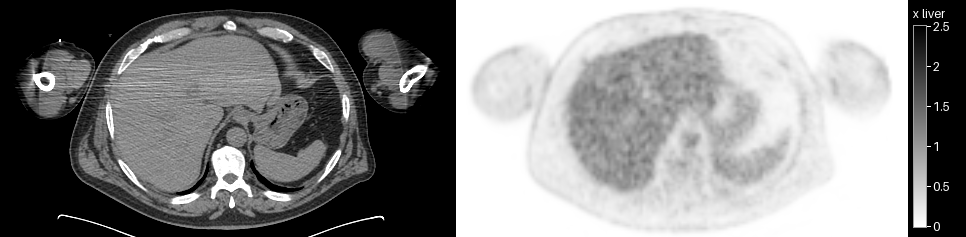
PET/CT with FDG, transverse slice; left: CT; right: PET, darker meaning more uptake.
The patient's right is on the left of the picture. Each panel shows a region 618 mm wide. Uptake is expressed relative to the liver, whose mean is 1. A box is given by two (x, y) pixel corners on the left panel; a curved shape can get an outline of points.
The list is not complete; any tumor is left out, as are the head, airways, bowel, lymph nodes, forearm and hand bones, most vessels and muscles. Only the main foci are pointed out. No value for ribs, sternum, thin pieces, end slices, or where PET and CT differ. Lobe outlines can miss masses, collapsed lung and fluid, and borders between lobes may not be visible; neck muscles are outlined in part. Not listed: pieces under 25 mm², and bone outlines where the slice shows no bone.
Level of the lung bases and upper abdomen.
[{"structure": "liver", "location": "(113, 36)-(280, 191)", "uptake": "here 1.0 times the whole liver's mean"}, {"structure": "lower lobe of the left lung", "location": "outline (250, 162) (253, 168) (265, 180) (286, 189) (294, 189) (290, 191) (276, 191) (268, 188) (252, 171)"}, {"structure": "lower lobe of the right lung", "location": "(180, 168)-(207, 193)"}, {"structure": "spleen", "location": "(253, 140)-(325, 181)", "uptake": "about 0.8 x liver"}, {"structure": "stomach with its contents", "location": "(251, 95)-(307, 148)", "uptake": "about 0.7 x liver"}, {"structure": "aorta", "location": "(226, 127)-(246, 146)", "uptake": "about 0.8 x liver"}, {"structure": "IVC", "location": "(206, 118)-(217, 127)"}, {"structure": "left paraspinal muscles", "location": "(235, 191)-(271, 211)", "uptake": "about 0.3 x liver"}, {"structure": "right paraspinal muscles", "location": "(187, 192)-(227, 212)", "uptake": "about 0.3 x liver"}, {"structure": "left humerus", "location": "(399, 65)-(426, 92)", "uptake": "about 0.3 x liver"}, {"structure": "right humerus", "location": "(33, 72)-(54, 91)", "uptake": "about 0.3 x liver"}, {"structure": "sternum", "location": "(228, 22)-(233, 28)"}, {"structure": "vertebrae (parts of two levels)", "location": "(212, 147)-(251, 198) and (229, 196)-(234, 207)", "uptake": "about 0.6 x liver"}, {"structure": "right ribs", "location": "outline (133, 49) (133, 54) (136, 57) (121, 71) (121, 73) (118, 73) (119, 67) (122, 65) (125, 56) and (106, 104)-(113, 137) and outline (119, 160) (124, 163) (133, 173) (136, 180) (146, 190) (139, 187) (128, 177) (119, 164) and (172, 193)-(199, 203)"}, {"structure": "left ribs", "location": "(315, 53)-(332, 71) and (343, 95)-(348, 120) and (318, 150)-(340, 181) and (264, 191)-(290, 200)"}]